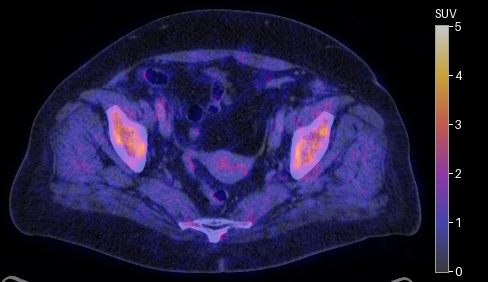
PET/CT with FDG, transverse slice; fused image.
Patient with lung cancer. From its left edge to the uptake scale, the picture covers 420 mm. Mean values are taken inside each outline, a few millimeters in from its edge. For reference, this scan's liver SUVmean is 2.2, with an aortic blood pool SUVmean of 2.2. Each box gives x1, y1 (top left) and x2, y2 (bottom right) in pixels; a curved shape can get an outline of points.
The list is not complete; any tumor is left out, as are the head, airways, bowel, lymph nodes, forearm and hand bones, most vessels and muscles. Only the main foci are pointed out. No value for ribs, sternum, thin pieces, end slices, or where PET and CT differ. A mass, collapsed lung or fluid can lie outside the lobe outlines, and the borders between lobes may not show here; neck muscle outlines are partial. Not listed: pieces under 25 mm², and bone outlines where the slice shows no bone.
Pelvic level.
| Structure | Location | Uptake |
|---|---|---|
| left external iliac artery | x1=275 y1=108 x2=285 y2=132 | - |
| right external iliac artery | x1=154 y1=100 x2=164 y2=119 | - |
| left external iliac vein | x1=268 y1=127 x2=281 y2=149 | - |
| right external iliac vein | x1=160 y1=117 x2=171 y2=136 | - |
| left gluteus maximus | x1=258 y1=194 x2=374 y2=236 | SUVmean about 0.7 |
| right gluteus maximus | x1=54 y1=182 x2=176 y2=235 | SUVmean about 0.7 |
| left gluteus medius | x1=302 y1=122 x2=382 y2=198 | SUVmean about 1.0 |
| right gluteus medius | x1=54 y1=122 x2=127 y2=184 | SUVmean about 1.1 |
| left gluteus minimus | outline 343,116 350,116 353,120 344,149 325,169 315,172 331,147 | SUVmean about 0.8 |
| right gluteus minimus | outline 88,111 96,116 105,138 124,166 112,162 89,135 83,124 83,114 | SUVmean about 0.9 |
| left iliopsoas | x1=286 y1=97 x2=342 y2=129 | SUVmean about 1.3 |
| right iliopsoas | x1=97 y1=93 x2=151 y2=126 | SUVmean about 1.2 |
| left ilium | x1=290 y1=112 x2=334 y2=178 | SUVmean about 2.4 |
| right ilium | x1=106 y1=106 x2=146 y2=172 | SUVmean about 2.4 |
| sacrum | x1=178 y1=219 x2=251 y2=241 | SUVmean about 1.1 |